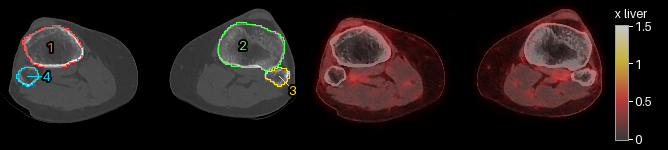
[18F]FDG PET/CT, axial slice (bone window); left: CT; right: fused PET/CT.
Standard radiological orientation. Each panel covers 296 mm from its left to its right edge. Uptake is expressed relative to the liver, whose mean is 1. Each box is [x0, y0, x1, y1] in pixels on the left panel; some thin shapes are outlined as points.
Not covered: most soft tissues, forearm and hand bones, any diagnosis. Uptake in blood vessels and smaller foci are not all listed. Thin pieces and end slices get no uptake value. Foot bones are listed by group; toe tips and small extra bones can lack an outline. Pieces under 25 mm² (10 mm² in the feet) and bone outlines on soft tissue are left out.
Level of the knees.
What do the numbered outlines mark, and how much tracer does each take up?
1: right tibia, about 0.1 x liver
2: left tibia, about 0.1 x liver
3: left fibula, about 0.1 x liver
4: right fibula, about 0.1 x liver